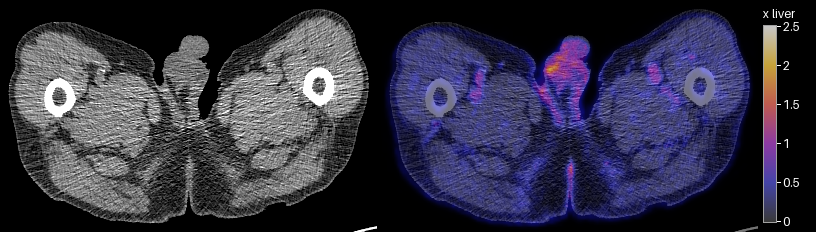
FDG PET/CT, axial view; CT on the left, PET fused with CT on the right.
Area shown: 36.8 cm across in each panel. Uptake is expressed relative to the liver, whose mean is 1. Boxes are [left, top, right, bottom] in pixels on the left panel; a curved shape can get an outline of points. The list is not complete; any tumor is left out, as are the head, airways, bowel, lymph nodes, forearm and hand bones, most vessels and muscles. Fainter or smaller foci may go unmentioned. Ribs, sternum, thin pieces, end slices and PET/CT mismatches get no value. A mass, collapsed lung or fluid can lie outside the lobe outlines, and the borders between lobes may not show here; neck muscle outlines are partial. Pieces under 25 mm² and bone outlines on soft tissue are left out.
Upper thighs.
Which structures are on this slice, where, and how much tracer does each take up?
[{"structure": "left gluteus maximus", "location": "[259, 139, 325, 194]", "uptake": "mean uptake 0.3 times the liver's"}, {"structure": "right gluteus maximus", "location": "[47, 145, 141, 209]", "uptake": "mean uptake 0.3 times the liver's"}, {"structure": "left femur", "location": "[303, 67, 334, 105]", "uptake": "mean uptake 0.2 times the liver's"}, {"structure": "right femur", "location": "[44, 78, 75, 117]", "uptake": "mean uptake 0.2 times the liver's"}]